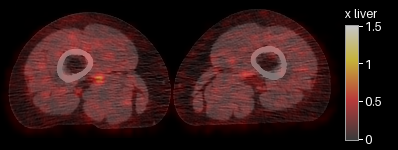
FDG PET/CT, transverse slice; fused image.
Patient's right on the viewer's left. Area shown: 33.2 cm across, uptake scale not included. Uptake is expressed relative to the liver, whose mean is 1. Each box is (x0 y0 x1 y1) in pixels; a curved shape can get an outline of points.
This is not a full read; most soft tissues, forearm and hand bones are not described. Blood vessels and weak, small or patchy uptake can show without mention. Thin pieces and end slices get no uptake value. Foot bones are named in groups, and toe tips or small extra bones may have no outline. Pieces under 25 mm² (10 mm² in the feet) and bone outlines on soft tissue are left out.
Thigh level.
Structures:
- Left femur: (251 45 286 80); mean uptake 0.1 times the liver's
- Right femur: (57 48 92 82); mean uptake 0.2 times the liver's